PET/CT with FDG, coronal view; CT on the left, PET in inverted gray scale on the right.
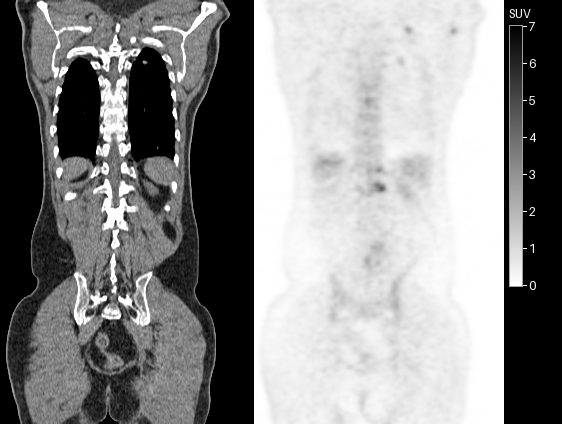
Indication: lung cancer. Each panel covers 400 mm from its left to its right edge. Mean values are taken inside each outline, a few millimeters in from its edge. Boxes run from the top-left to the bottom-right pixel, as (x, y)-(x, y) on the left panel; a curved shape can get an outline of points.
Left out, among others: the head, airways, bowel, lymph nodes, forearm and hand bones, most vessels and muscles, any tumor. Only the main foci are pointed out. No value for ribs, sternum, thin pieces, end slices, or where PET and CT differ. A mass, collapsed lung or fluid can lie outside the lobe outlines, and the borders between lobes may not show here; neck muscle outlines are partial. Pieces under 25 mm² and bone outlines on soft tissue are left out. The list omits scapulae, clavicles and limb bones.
The plane lies in the back part of the trunk.
Structures:
- Left kidney: (147, 184)-(155, 192)
- Liver: (64, 158)-(87, 177); mean SUV 2.0
- Lower lobe of the left lung: (128, 54)-(173, 158); mean SUV 0.6, well below the liver
- Lower lobe of the right lung: (57, 60)-(98, 160); mean SUV 0.7, well below the liver
- Upper lobe of the left lung: (142, 49)-(160, 59)
- Spleen: (144, 158)-(171, 185); mean SUV 1.6, below the liver
- Left paraspinal muscles: (117, 220)-(152, 292) and (119, 19)-(137, 48); mean SUV 0.9
- Right paraspinal muscles: (75, 204)-(110, 292) and (95, 21)-(112, 50) and (66, 204)-(78, 219); mean SUV 0.6
- Left gluteus maximus: (139, 293)-(203, 423); mean SUV 0.6
- Right gluteus maximus: (34, 280)-(88, 419); mean SUV 0.5
- Left gluteus medius: (147, 276)-(163, 314); mean SUV 0.6
- Right gluteus medius: (67, 278)-(75, 299)
- Left pelvic bone: (134, 272)-(151, 324); mean SUV 1.6
- Right pelvic bone: (73, 272)-(88, 324); mean SUV 1.3
- Sacrum: outline (97, 293) (100, 296) (105, 295) (105, 299) (101, 299) (94, 308) (91, 318) (83, 322) (82, 311) (92, 303) (92, 298) (89, 295) (96, 295) and outline (126, 293) (128, 297) (131, 298) (132, 307) (139, 311) (138, 322) (134, 322) (129, 311) (119, 299) (119, 296) (124, 298) and (101, 306)-(119, 318) and (110, 285)-(115, 292); mean SUV 1.0
- Vertebrae (parts of 16 levels): (115, 24)-(118, 31) and (113, 36)-(117, 40) and (130, 38)-(135, 44) and (108, 41)-(121, 50) and (96, 49)-(112, 61) and (116, 51)-(129, 59) and (103, 60)-(107, 70) and (118, 60)-(122, 78) and (104, 81)-(122, 95) and (103, 96)-(124, 110) and (101, 113)-(124, 125) and (103, 128)-(124, 142) and (117, 143)-(125, 157) and (103, 144)-(110, 155) and (120, 161)-(126, 172) and (101, 163)-(107, 173) and (94, 180)-(109, 194) and (120, 182)-(132, 194) and (101, 199)-(135, 228) and (123, 221)-(127, 230) and (101, 223)-(105, 230) and (110, 229)-(119, 247) and (110, 253)-(114, 267) and (110, 270)-(115, 282); mean SUV 1.6
- Right ribs: (67, 47)-(94, 57) and (91, 62)-(100, 68) and (60, 68)-(67, 76) and (98, 75)-(103, 87) and (56, 86)-(61, 97) and (101, 90)-(103, 100) and (53, 105)-(57, 115) and (100, 107)-(102, 115) and (100, 124)-(102, 132) and (50, 126)-(55, 134) and (54, 146)-(58, 157) and (96, 146)-(101, 155) and (57, 167)-(61, 175) and (90, 167)-(99, 177) and (66, 191)-(75, 198)
- Left ribs: (145, 39)-(159, 46) and (130, 49)-(140, 55) and (161, 54)-(170, 65) and (123, 60)-(130, 68) and (168, 71)-(173, 82) and (122, 75)-(125, 85) and (171, 90)-(174, 100) and (123, 92)-(125, 98) and (172, 109)-(176, 119) and (124, 109)-(126, 113) and (125, 124)-(126, 130) and (174, 129)-(178, 140) and (125, 143)-(129, 151) and (174, 154)-(176, 164) and (128, 167)-(135, 177) and (172, 182)-(176, 190) and (164, 204)-(168, 209)